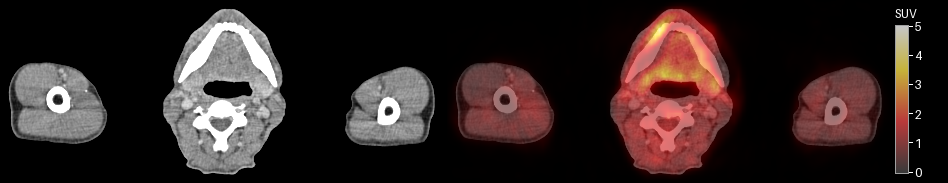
FDG PET/CT, axial slice; left: CT; right: fused PET/CT.
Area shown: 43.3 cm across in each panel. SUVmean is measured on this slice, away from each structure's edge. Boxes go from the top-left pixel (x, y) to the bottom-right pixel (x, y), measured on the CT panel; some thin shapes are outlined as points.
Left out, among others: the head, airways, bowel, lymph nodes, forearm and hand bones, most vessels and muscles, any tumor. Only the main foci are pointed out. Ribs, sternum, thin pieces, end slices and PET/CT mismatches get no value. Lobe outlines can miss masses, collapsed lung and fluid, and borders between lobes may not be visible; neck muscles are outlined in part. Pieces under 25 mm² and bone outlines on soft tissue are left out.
Level of the middle cervical spine.
| Structure | Location | Uptake |
|---|---|---|
| left humerus | (378, 97) to (399, 124) | mean SUV 0.6 |
| right humerus | (47, 86) to (69, 112) | mean SUV 0.5 |
| cervical vertebra | (194, 101) to (245, 150) | mean SUV 1.6 |
There is a focus of increased uptake at the level of the middle of the neck, over 4 cm in front of the spine, near the midline (SUV up to 4.3 here), at (201, 17) to (223, 43). Focal uptake at the level of the middle of the neck, near the midline, in front of the spine, at (196, 63) to (238, 84): SUV up to 3.5 here. Focal uptake at the level of the middle of the neck, left of the midline, in front of the spine, at (244, 51) to (259, 80): SUV up to 3.0 here.